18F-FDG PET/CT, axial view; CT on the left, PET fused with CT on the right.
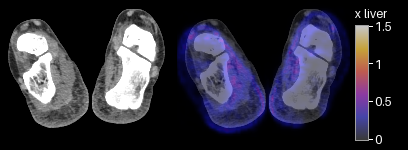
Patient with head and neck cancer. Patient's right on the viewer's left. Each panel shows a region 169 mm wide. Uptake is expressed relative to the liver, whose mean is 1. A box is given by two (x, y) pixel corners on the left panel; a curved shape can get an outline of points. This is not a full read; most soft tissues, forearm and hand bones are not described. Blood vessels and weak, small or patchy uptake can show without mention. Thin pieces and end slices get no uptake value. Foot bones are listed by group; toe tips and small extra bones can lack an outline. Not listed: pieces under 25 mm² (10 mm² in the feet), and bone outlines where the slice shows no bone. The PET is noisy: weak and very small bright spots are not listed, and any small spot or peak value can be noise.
Ankle or foot level.
Anatomy and uptake:
- Left tarsal bones: (106, 25)-(154, 109); mean uptake 0.1 times the liver's
- Right tarsal bones: (17, 33)-(55, 104); mean uptake 0.1 times the liver's